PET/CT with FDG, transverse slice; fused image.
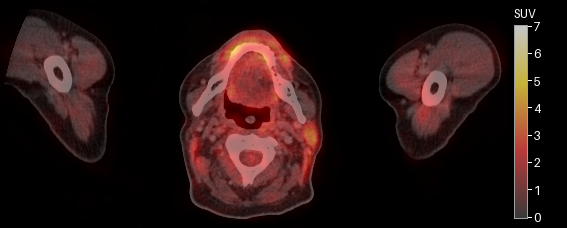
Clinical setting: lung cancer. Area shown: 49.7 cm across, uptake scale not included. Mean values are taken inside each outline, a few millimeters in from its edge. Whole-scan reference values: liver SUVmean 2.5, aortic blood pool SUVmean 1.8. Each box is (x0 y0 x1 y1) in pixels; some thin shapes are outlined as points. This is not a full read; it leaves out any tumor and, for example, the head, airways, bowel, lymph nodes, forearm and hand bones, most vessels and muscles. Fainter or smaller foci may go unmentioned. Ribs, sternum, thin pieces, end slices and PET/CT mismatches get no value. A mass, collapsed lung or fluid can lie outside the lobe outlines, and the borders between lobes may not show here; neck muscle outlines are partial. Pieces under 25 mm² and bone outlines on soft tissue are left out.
Level of the upper cervical spine.
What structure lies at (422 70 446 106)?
Left humerus, SUVmean 1.0.
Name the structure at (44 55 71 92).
Right humerus, SUVmean 0.6.
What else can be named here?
Cervical vertebra: (226 135 277 185); SUVmean 1.3
A focus of increased uptake lies at the level of the upper neck, over 4 cm in front of the spine, at (227 41 246 57); peak SUV 4.4 in this picture. A focus of increased uptake lies at the level of the upper neck, far left of the midline, at (307 131 314 142); peak SUV 3.7 in this picture.